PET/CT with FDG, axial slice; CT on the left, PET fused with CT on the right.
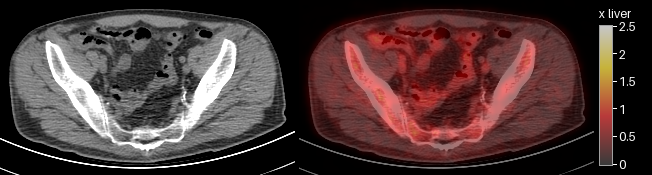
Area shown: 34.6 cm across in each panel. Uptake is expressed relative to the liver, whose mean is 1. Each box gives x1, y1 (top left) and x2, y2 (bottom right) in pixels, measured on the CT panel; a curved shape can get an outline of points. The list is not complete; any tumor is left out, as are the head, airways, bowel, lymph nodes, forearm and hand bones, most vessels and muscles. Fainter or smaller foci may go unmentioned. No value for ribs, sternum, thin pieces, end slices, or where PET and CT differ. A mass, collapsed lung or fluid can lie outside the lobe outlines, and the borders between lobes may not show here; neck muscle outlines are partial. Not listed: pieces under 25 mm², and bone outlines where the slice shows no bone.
Pelvis.
| Structure | Location | Uptake |
|---|---|---|
| left iliac artery | x1=179 y1=56 x2=185 y2=62 | - |
| right iliac artery | x1=100 y1=56 x2=105 y2=61 | - |
| left iliac vein | x1=182 y1=64 x2=189 y2=73 | - |
| right iliac vein | x1=99 y1=61 x2=106 y2=72 | - |
| left deep back muscles | x1=163 y1=146 x2=170 y2=150 | - |
| right deep back muscles | x1=126 y1=148 x2=135 y2=150 | - |
| left gluteus maximus | x1=184 y1=104 x2=263 y2=146 | mean uptake 0.3 times the liver's |
| right gluteus maximus | outline 32,107 47,109 60,115 80,129 104,138 113,149 108,151 74,143 50,134 31,114 | mean uptake 0.3 times the liver's |
| left gluteus medius | x1=217 y1=42 x2=272 y2=110 | mean uptake 0.3 times the liver's |
| right gluteus medius | outline 23,49 30,53 33,74 49,92 70,106 75,115 50,106 32,105 22,96 16,82 16,58 | mean uptake 0.4 times the liver's |
| left gluteus minimus | outline 244,42 251,43 248,67 242,77 225,91 223,88 236,69 239,49 | mean uptake 0.3 times the liver's |
| right gluteus minimus | outline 34,45 41,47 47,68 66,97 52,91 35,70 | mean uptake 0.4 times the liver's |
| left iliopsoas | x1=187 y1=25 x2=237 y2=73 | mean uptake 0.3 times the liver's |
| right iliopsoas | outline 48,33 58,35 78,54 94,53 98,62 93,73 86,79 77,75 60,48 47,38 | mean uptake 0.4 times the liver's |
| left ilium | outline 225,40 231,41 235,46 233,71 214,99 187,128 185,116 194,101 198,85 219,56 | mean uptake 0.7 times the liver's |
| right ilium | outline 46,42 59,48 68,67 91,88 104,118 104,127 99,132 85,120 54,78 47,58 | mean uptake 0.8 times the liver's |
| sacrum | outline 102,106 116,124 127,132 136,129 163,129 182,115 185,126 183,136 178,141 164,141 147,150 129,143 118,144 107,134 | mean uptake 0.8 times the liver's |